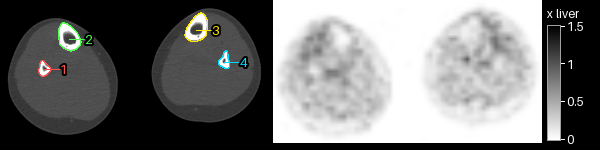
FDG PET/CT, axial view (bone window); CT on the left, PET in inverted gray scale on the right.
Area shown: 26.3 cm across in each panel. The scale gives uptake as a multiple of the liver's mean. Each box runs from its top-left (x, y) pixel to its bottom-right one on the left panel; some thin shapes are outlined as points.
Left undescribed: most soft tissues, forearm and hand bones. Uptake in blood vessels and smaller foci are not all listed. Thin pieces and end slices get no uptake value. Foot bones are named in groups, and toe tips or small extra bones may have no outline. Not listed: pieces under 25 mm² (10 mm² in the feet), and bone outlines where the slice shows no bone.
The slice passes through the lower legs.
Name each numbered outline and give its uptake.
1: right fibula
2: right tibia, mean uptake 0.1 times the liver's
3: left tibia, mean uptake 0.1 times the liver's
4: left fibula